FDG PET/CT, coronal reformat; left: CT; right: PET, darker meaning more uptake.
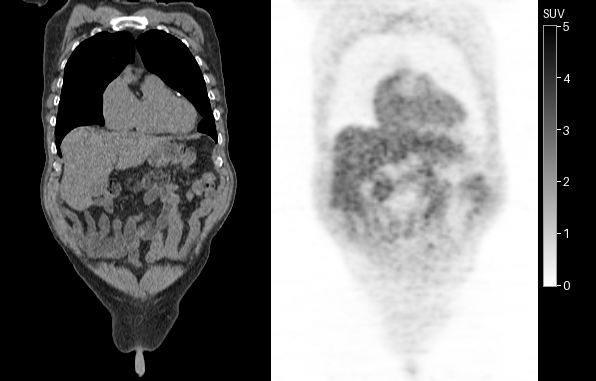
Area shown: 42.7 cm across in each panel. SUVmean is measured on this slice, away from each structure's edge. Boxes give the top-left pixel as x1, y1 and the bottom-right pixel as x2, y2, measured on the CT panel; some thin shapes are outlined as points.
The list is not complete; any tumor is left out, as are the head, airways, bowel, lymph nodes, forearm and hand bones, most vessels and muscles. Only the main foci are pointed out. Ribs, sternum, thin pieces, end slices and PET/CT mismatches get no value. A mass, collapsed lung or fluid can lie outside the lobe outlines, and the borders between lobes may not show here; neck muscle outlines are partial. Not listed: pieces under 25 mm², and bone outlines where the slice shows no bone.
The plane lies in the front part of the trunk.
| Structure | Location | Uptake |
|---|---|---|
| gallbladder | x1=91 y1=178 x2=106 y2=196 | SUVmean about 1.4, below the liver |
| liver | x1=60 y1=126 x2=165 y2=209 | SUVmean about 2.6 |
| left lower lobe | x1=198 y1=113 x2=216 y2=140 | - |
| right lower lobe | outline 79,122 89,123 85,123 84,125 76,125 64,133 58,145 59,155 57,146 55,145 57,144 55,142 57,133 66,130 69,126 78,124 | - |
| right middle lobe | x1=55 y1=81 x2=109 y2=134 | SUVmean about 0.3, well below the liver |
| left upper lobe | x1=135 y1=30 x2=209 y2=115 | SUVmean about 0.3, well below the liver |
| right upper lobe | x1=63 y1=32 x2=134 y2=83 | SUVmean about 0.3, well below the liver |
| stomach | x1=148 y1=137 x2=193 y2=166 | SUVmean about 2.3, similar to the liver |
| myocardium | x1=153 y1=96 x2=197 y2=132 | SUVmean about 2.0, below the liver |
| right atrium | x1=102 y1=79 x2=140 y2=129 | SUVmean about 2.2, below the liver |
| left ventricle | x1=166 y1=101 x2=193 y2=129 | SUVmean about 2.0, below the liver |
| right ventricle | x1=130 y1=79 x2=173 y2=132 | SUVmean about 1.8, below the liver |
| aorta | x1=123 y1=64 x2=132 y2=82 | - |
| pulmonary artery | x1=144 y1=73 x2=157 y2=80 | - |
| sternum | x1=112 y1=17 x2=145 y2=29 | - |
| right ribs | x1=91 y1=28 x2=99 y2=35 and x1=71 y1=43 x2=77 y2=50 and x1=61 y1=60 x2=66 y2=68 and x1=57 y1=79 x2=62 y2=87 and x1=54 y1=96 x2=58 y2=104 and x1=50 y1=116 x2=54 y2=125 and x1=51 y1=143 x2=56 y2=151 | - |
| left ribs | x1=158 y1=26 x2=168 y2=33 and x1=181 y1=39 x2=187 y2=46 and x1=196 y1=56 x2=201 y2=65 and x1=203 y1=75 x2=207 y2=82 and x1=208 y1=92 x2=213 y2=98 and x1=213 y1=109 x2=218 y2=119 and x1=218 y1=133 x2=221 y2=144 and x1=217 y1=156 x2=221 y2=162 | - |